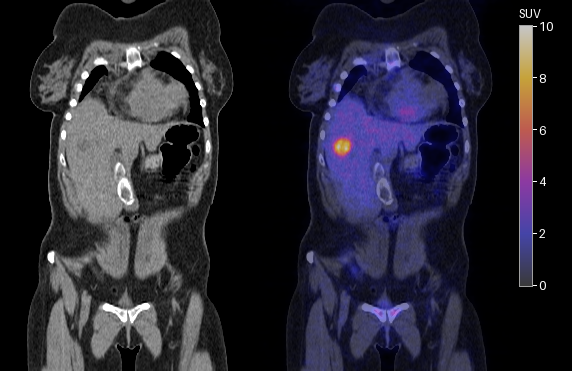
[18F]FDG PET/CT, coronal view; CT on the left, PET fused with CT on the right.
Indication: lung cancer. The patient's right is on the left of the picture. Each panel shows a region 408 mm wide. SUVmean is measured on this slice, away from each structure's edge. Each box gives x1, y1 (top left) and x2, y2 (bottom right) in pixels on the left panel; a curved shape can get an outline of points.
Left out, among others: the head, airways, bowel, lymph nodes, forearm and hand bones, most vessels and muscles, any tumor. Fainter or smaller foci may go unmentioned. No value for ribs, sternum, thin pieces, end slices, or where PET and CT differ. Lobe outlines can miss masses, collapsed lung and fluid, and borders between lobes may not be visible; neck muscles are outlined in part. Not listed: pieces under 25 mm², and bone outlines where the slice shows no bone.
The plane lies in the front part of the trunk.
Anatomy and uptake:
- Bladder: x1=118 y1=298 x2=131 y2=306
- Gallbladder: x1=110 y1=152 x2=122 y2=177 and x1=120 y1=185 x2=131 y2=199; mean SUV 1.1
- Liver: x1=66 y1=99 x2=170 y2=218; mean SUV 2.1
- Middle lobe of the right lung: outline 93,71 106,72 103,72 92,87 80,98 85,81
- Upper lobe of the left lung: outline 159,52 166,52 177,58 188,71 197,92 202,121 196,123 188,119 192,97 186,84 171,76 169,72 151,65 151,62; mean SUV 0.7
- Upper lobe of the right lung: x1=94 y1=66 x2=105 y2=70
- Stomach with its contents: x1=141 y1=124 x2=198 y2=170; mean SUV 0.8
- Heart muscle: x1=162 y1=81 x2=187 y2=110
- Left ventricle: x1=170 y1=88 x2=182 y2=108
- Right ventricle: x1=127 y1=69 x2=170 y2=119; mean SUV 2.0
- Left femoral artery: x1=171 y1=296 x2=177 y2=310
- Right external iliac or femoral artery: x1=81 y1=290 x2=85 y2=318
- Right femoral vein: x1=85 y1=296 x2=90 y2=310
- Right iliopsoas muscle: x1=59 y1=270 x2=79 y2=314; mean SUV 0.7
- Left pubis: x1=127 y1=304 x2=149 y2=321; mean SUV 2.5
- Right pubis: x1=102 y1=304 x2=126 y2=321; mean SUV 2.2
- Right iliac bone: x1=47 y1=251 x2=53 y2=263
- Sternum: x1=126 y1=45 x2=140 y2=70
- Right ribs: x1=94 y1=58 x2=102 y2=65 and x1=82 y1=71 x2=86 y2=78 and x1=75 y1=84 x2=81 y2=91 and x1=70 y1=99 x2=75 y2=106 and x1=66 y1=112 x2=69 y2=119 and x1=61 y1=129 x2=64 y2=138 and x1=60 y1=154 x2=64 y2=164
- Left ribs: x1=171 y1=52 x2=179 y2=57 and x1=187 y1=66 x2=192 y2=72 and x1=195 y1=82 x2=199 y2=89 and x1=200 y1=99 x2=205 y2=106 and x1=204 y1=118 x2=208 y2=125 and x1=206 y1=141 x2=209 y2=151
Further areas of uptake in the abdomen or pelvis: x1=73 y1=137 x2=92 y2=156; SUV up to 9.9 here.